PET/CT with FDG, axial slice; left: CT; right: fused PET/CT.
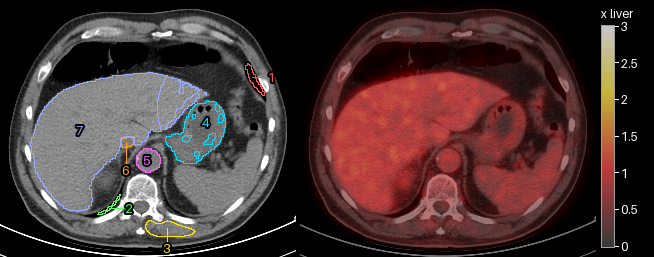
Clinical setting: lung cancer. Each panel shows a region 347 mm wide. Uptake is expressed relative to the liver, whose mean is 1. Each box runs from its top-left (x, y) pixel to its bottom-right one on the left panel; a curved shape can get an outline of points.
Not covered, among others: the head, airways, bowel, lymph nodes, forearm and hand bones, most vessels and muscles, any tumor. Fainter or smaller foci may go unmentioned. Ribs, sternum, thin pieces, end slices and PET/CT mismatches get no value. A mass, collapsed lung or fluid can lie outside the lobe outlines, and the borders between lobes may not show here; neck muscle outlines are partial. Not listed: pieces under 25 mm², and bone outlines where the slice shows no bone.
Lower chest and upper abdomen.
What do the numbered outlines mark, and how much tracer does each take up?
1: left upper lobe
2: right lower lobe
3: left deep back muscles, mean uptake 0.4 times the liver's
4: stomach, mean uptake 0.5 times the liver's
5: aorta, mean uptake 0.9 times the liver's
6: inferior vena cava
7: liver, mean uptake on this slice 1.0 times the whole liver's mean
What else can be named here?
Right adrenal gland: (116, 150) to (125, 161)
Right kidney: (104, 177) to (111, 183)
Spleen: (174, 138) to (262, 213); mean uptake 0.7 times the liver's
Portal and splenic vein: (216, 155) to (226, 168)
Right deep back muscles: (88, 219) to (136, 234); mean uptake 0.4 times the liver's
Vertebrae (parts of two levels): (119, 175) to (162, 220) and (137, 229) to (143, 233); mean uptake 0.6 times the liver's
Right ribs: (38, 71) to (46, 81) and (27, 106) to (31, 118) and (25, 145) to (30, 161) and (41, 190) to (55, 207) and (94, 201) to (124, 222)
Left ribs: (259, 79) to (268, 91) and (269, 118) to (274, 130) and (261, 156) to (267, 169) and (225, 198) to (242, 214) and (169, 214) to (194, 223)